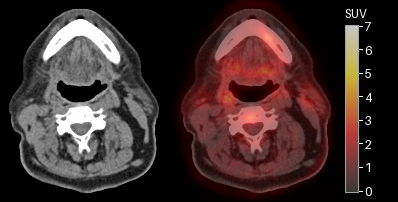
[18F]FDG PET/CT, axial slice; left: CT; right: fused PET/CT.
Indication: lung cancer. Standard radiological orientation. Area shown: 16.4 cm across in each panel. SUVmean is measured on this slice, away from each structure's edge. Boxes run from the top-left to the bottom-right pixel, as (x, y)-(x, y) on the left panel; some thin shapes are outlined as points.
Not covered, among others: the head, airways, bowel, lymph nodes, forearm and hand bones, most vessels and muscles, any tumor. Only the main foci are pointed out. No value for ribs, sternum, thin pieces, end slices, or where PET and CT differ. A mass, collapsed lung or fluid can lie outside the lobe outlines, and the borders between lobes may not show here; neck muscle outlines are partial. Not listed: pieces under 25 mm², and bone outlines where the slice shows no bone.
Level of the upper cervical spine.
Cervical vertebra (56, 107)-(104, 150): mean SUV 2.2.